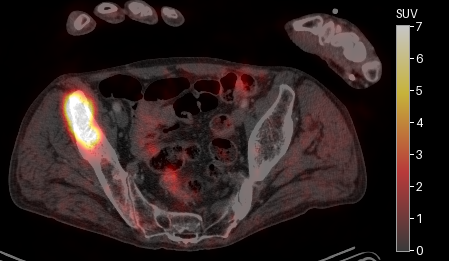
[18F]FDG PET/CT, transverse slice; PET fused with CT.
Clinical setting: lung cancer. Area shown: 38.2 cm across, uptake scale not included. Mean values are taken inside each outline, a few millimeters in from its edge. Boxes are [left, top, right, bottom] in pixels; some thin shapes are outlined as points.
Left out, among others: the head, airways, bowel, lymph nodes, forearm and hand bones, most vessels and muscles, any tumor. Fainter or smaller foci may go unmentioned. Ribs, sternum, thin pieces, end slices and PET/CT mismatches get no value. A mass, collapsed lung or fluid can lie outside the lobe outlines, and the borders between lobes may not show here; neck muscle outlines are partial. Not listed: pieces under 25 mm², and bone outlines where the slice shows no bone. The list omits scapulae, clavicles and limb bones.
Pelvic level.
[{"structure": "left iliac artery", "location": "[240, 98, 248, 108]"}, {"structure": "right iliac artery", "location": "[112, 101, 119, 111]"}, {"structure": "left iliac vein", "location": "[232, 107, 244, 125]"}, {"structure": "right iliac vein", "location": "[117, 112, 127, 126]"}, {"structure": "left gluteus maximus", "location": "outline 348,166 353,175 350,185 341,194 308,198 269,215 247,234 235,234 237,227 275,193 326,170", "uptake": "SUVmean 0.4"}, {"structure": "right gluteus maximus", "location": "outline 23,172 93,199 106,212 121,218 130,231 114,231 38,202 23,191", "uptake": "SUVmean 0.3"}, {"structure": "left gluteus medius", "location": "outline 309,90 321,93 339,116 348,138 348,165 312,169 277,185 275,179 280,173 313,152 322,140 322,123 309,106", "uptake": "SUVmean 0.6"}, {"structure": "right gluteus medius", "location": "[20, 103, 73, 178]", "uptake": "SUVmean 0.3"}, {"structure": "left gluteus minimus", "location": "outline 302,90 307,90 314,134 299,157 280,166 299,131", "uptake": "SUVmean 0.6"}, {"structure": "right gluteus minimus", "location": "outline 57,95 64,98 64,122 71,143 87,161 91,174 61,157 49,140 49,116", "uptake": "SUVmean 0.2"}, {"structure": "left iliopsoas", "location": "outline 280,73 288,73 290,80 279,86 273,102 250,128 246,128 243,123 246,110 271,88", "uptake": "SUVmean 0.1"}, {"structure": "right iliopsoas", "location": "outline 74,81 85,84 101,99 113,118 113,140 109,140 98,125 83,92 71,85", "uptake": "SUVmean 0.2"}, {"structure": "left hip bone", "location": "outline 282,84 294,93 290,142 267,174 251,183 250,206 244,217 238,219 240,190 246,179 251,178 249,136 275,102", "uptake": "SUVmean 0.2"}, {"structure": "right hip bone", "location": "outline 77,90 84,95 88,111 124,170 131,204 131,214 127,219 123,219 111,202 94,167 78,151 69,103 72,93", "uptake": "SUVmean 0.6 outside the focus"}, {"structure": "sacrum", "location": "outline 126,175 152,206 165,213 193,213 201,218 205,227 214,226 237,195 236,223 227,237 212,235 196,243 175,242 164,234 146,237 135,220", "uptake": "SUVmean 0.3"}]
A focus of increased uptake lies at the edge of the right hip bone, at [64, 93, 99, 147]; peak above SUV 7, the top of the scale.